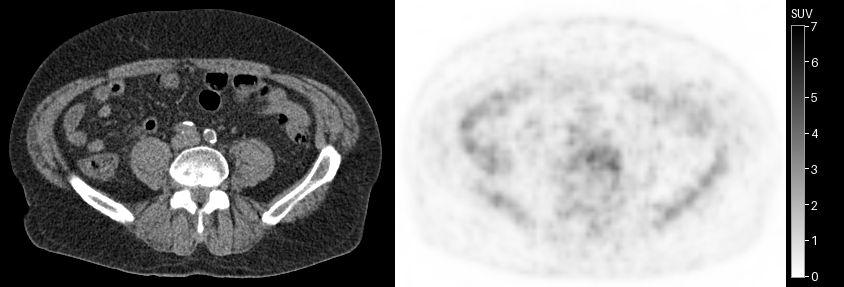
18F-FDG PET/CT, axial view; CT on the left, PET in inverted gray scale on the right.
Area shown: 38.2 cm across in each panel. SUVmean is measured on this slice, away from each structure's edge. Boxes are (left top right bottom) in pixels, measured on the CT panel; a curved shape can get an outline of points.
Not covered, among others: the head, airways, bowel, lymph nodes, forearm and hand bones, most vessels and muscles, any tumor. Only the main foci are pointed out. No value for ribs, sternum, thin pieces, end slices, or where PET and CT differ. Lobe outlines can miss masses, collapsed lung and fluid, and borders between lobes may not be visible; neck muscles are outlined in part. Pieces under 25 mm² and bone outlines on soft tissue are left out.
Lower abdomen, at the iliac crests.
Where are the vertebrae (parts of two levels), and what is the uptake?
At (169 147 228 186) and (171 192 188 208) and (211 192 228 208) and (177 196 194 212) and (205 196 224 212) and (198 210 202 231); SUVmean about 2.9.
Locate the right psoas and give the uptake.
At (131 138 168 188); SUVmean about 0.9.
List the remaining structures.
Right common iliac vein: (171 135 187 151)
Right deep back muscles: (138 207 194 252); SUVmean about 0.9
Left gluteus medius: (288 185 330 221); SUVmean about 0.7
Left ilium: outline 328,144 333,145 339,155 333,177 292,204 276,223 265,223 263,213 308,177 323,147; SUVmean about 2.0
Left common iliac vein: (188 133 199 144)
Left common iliac artery: (203 129 216 143)
Right ilium: outline 71,175 125,207 133,215 133,220 123,223 92,206 75,191 69,181; SUVmean about 1.7
Right common iliac artery: (174 121 194 132)
Left deep back muscles: (209 207 261 252); SUVmean about 0.8
Left psoas: (234 139 271 184); SUVmean about 0.8